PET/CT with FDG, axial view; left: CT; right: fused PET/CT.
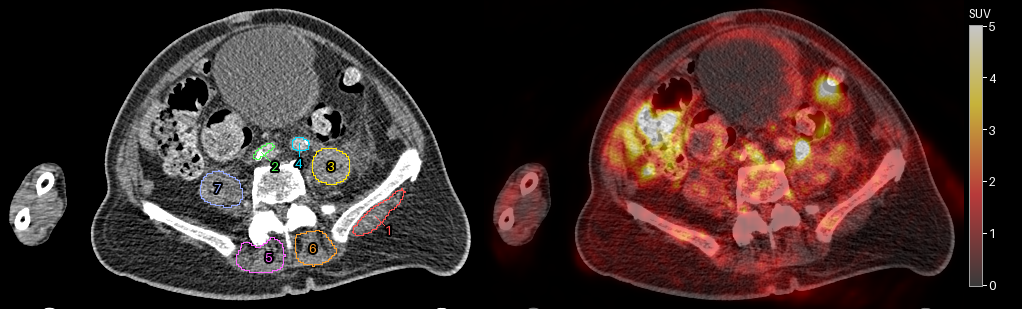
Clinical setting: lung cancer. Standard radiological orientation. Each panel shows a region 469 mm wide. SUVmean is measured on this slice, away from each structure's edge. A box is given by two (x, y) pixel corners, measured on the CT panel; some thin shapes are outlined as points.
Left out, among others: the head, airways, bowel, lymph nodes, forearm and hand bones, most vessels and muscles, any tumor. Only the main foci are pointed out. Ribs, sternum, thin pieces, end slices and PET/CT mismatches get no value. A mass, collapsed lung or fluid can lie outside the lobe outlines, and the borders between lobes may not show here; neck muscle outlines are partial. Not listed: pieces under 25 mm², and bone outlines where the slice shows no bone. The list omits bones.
Level of the iliac crests.
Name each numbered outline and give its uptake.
1: left gluteus medius, SUVmean about 0.6
2: right common iliac artery
3: left psoas, SUVmean about 1.8 away from the focus
4: left iliac artery
5: right deep back muscles, SUVmean about 0.9
6: left deep back muscles, SUVmean about 0.8
7: right psoas, SUVmean about 1.7
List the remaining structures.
Left iliac vein: (266, 151)-(275, 158)
Right gluteus medius: (176, 234)-(192, 241)
A focus of increased uptake lies at the edge of the left psoas, at (311, 140)-(324, 160); peak over SUV 5, where the scale ends.
Further areas of uptake in the abdomen or pelvis: (153, 106)-(192, 145), (335, 80)-(351, 96) and (159, 168)-(166, 174); brightest of these: peak over SUV 5, where the scale ends.